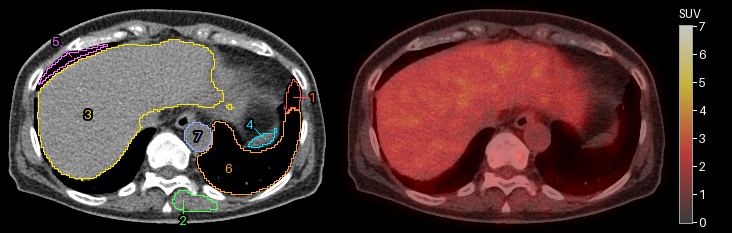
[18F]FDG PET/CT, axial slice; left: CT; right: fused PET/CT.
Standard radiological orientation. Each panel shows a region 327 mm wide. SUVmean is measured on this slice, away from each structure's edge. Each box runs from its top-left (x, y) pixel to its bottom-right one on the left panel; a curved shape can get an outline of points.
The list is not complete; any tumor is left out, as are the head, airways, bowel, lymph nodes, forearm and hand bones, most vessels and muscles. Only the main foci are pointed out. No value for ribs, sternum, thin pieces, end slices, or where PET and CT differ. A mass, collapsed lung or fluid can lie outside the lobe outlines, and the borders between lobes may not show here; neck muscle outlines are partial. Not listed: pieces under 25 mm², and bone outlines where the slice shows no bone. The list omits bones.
Level of the lung bases and upper abdomen.
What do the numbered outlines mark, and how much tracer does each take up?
1: left upper lobe
2: left deep back muscles, SUVmean 1.2
3: liver, SUVmean 2.5
4: spleen
5: right middle lobe
6: left lower lobe, SUVmean 0.7, well below the liver
7: aorta, SUVmean 1.6, below the liver
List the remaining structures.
Right lower lobe: outline (148, 128) (154, 128) (154, 132) (145, 145) (142, 161) (131, 180) (120, 188) (111, 192) (83, 192) (67, 186) (58, 177) (57, 173) (74, 181) (94, 181) (113, 170) (134, 139); SUVmean 0.8, well below the liver
Inferior vena cava: (140, 110) to (159, 126)
Right deep back muscles: (121, 190) to (162, 209); SUVmean 1.1